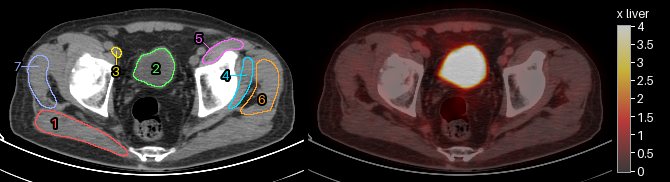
FDG PET/CT, transverse slice; left: CT; right: fused PET/CT.
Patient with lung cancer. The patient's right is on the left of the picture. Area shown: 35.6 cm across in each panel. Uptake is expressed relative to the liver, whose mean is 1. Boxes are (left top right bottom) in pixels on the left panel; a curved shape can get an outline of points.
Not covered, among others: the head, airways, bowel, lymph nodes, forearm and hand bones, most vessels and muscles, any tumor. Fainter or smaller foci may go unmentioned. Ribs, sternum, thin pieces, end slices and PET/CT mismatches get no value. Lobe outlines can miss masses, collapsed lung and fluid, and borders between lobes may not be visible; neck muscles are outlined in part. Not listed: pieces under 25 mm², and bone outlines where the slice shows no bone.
Pelvic level.
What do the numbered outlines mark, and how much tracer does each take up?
1: right gluteus maximus, about 0.3 x liver
2: bladder, peak above the display maximum of 4 x liver
3: right external iliac or femoral vein
4: left gluteus minimus, about 0.3 x liver
5: left iliopsoas muscle, about 0.3 x liver
6: left gluteus medius, about 0.4 x liver
7: right gluteus medius, about 0.4 x liver
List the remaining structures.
Left external iliac or femoral artery: (197 47 205 54)
Right external iliac or femoral artery: (104 41 112 49)
Left external iliac or femoral vein: (189 54 198 65)
Left gluteus maximus: (180 111 271 156); about 0.3 x liver
Right gluteus minimus: (52 61 75 103)
Right iliopsoas muscle: (69 34 109 59); about 0.5 x liver
Left iliac bone and acetabulum: (196 51 236 116); about 0.2 x liver
Right iliac bone and acetabulum: (70 54 114 116); about 0.3 x liver
Sacrum: (129 147 174 160)
Right femur: (71 70 90 91)